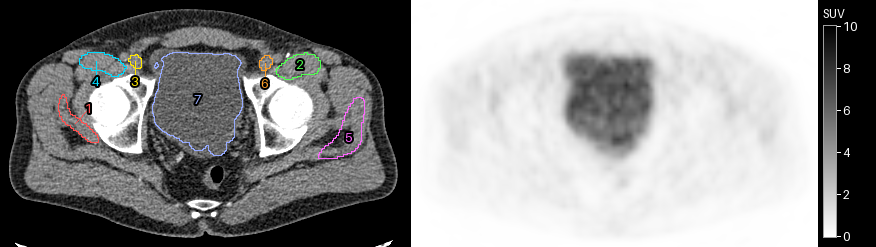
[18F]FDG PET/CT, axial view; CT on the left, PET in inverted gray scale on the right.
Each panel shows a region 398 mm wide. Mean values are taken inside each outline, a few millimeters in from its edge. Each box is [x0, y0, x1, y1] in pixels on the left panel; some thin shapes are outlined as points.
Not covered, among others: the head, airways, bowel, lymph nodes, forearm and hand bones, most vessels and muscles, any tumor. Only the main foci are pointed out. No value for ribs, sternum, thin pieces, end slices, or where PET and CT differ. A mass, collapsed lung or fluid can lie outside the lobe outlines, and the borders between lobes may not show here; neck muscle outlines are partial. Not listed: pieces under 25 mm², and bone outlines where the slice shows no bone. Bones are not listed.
Pelvic level.
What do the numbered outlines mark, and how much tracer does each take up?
1: right gluteus minimus, SUVmean 0.9
2: left iliopsoas, SUVmean 1.2
3: right external iliac or femoral vein
4: right iliopsoas, SUVmean 1.1
5: left gluteus medius, SUVmean 0.9
6: left external iliac or femoral vein
7: urinary bladder, peak SUV 8.2 in this picture
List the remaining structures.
Left external iliac or femoral artery: [273, 52, 281, 62]
Right external iliac or femoral artery: [119, 52, 129, 61]
Left gluteus maximus: outline 364,151 372,152 380,171 377,181 372,184 305,194 254,218 230,221 225,216 225,211 233,203 268,180 287,172 351,159; SUVmean 0.6
Right gluteus maximus: [28, 155, 181, 222]; SUVmean 0.6
Right gluteus medius: [28, 91, 75, 158]; SUVmean 1.0
Left gluteus minimus: outline 335,82 343,86 346,95 340,119 307,148 308,138 332,110; SUVmean 1.0